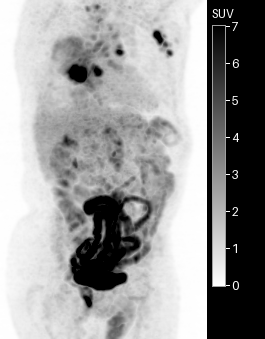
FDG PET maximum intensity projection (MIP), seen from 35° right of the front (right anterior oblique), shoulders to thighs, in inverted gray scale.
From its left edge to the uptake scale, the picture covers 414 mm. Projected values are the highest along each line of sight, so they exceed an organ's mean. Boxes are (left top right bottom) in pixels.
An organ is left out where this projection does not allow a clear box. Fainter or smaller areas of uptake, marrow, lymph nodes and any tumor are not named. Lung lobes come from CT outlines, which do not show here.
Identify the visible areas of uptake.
The heart is at (89 67 164 114), SUV up to 2.7 here. Left kidney, (97 121 129 176), SUV up to 5.8 here. Right kidney (45 127 85 185): SUV up to 6.5 here. Bladder (68 251 137 293): peak above the display maximum of SUV 7.
Increased uptake in the right lung field, in or next to the lower lobe of the right lung covers (52 36 105 93) (peak above the display maximum of SUV 7). Focal uptake in the chest, left of the midline, at (152 29 164 46): peak above the display maximum of SUV 7. There is a focus of increased uptake in the chest, left of the midline (peak above the display maximum of SUV 7), at (113 43 124 57). There is a focus of increased uptake in the chest, left of the midline (SUV up to 6.3 here), at (165 49 173 57). A focus of increased uptake lies in the chest, left of the midline, at (160 40 169 50); SUV up to 5.4 here. Focal uptake in the lower neck, right of the midline, at (92 4 101 12): SUV up to 5.0 here.
Further increased uptake at (80 286 93 309), (59 179 69 186), (65 214 73 221) and (57 190 64 195) (highest among them: peak above the display maximum of SUV 7) lies outside the named organs, though on this projection it may overlap them. There is also increased uptake at (71 188 153 257) and (69 264 76 276) on this projection (highest among them: peak above the display maximum of SUV 7).